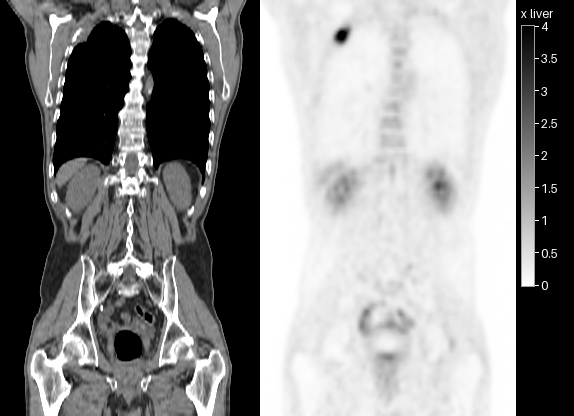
[18F]FDG PET/CT, coronal reformat; CT on the left, PET in inverted gray scale on the right.
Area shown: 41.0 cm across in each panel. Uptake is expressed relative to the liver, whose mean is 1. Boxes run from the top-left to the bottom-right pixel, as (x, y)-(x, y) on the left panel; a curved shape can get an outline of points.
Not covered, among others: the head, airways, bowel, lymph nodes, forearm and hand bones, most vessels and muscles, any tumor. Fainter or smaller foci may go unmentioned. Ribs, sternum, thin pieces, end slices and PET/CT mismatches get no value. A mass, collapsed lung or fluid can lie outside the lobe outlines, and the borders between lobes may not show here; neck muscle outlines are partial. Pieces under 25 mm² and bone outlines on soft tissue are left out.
The plane lies in the back part of the trunk.
| Structure | Location | Uptake |
|---|---|---|
| left kidney | (163, 166)-(191, 209) | mean uptake 1.8 times the liver's |
| right kidney | (66, 166)-(99, 209) | mean uptake 1.4 times the liver's |
| liver | (56, 160)-(85, 187) | mean uptake on this slice 0.9 times the whole liver's mean |
| left lower lobe | (146, 53)-(209, 177) | mean uptake 0.2 times the liver's |
| right lower lobe | (53, 66)-(130, 171) | mean uptake 0.2 times the liver's |
| left upper lobe | (150, 19)-(205, 68) | mean uptake 0.2 times the liver's |
| right upper lobe | (64, 22)-(130, 87) | mean uptake 0.2 times the liver's |
| spleen | (172, 163)-(176, 165) | - |
| aorta | (145, 75)-(155, 93) | - |
| left deep back muscles | (134, 188)-(171, 262) and (140, 0)-(156, 15) | mean uptake 0.4 times the liver's |
| right deep back muscles | (89, 197)-(125, 265) and (113, 0)-(132, 15) | mean uptake 0.4 times the liver's |
| left gluteus maximus | outline (200, 307) (203, 307) (207, 315) (210, 316) (211, 321) (216, 328) (216, 334) (214, 331) (212, 331) (212, 328) (210, 327) (204, 316) (201, 315) | - |
| right gluteus maximus | (36, 316)-(45, 334) | - |
| left gluteus medius | outline (176, 263) (181, 263) (190, 278) (194, 294) (193, 306) (203, 316) (211, 331) (218, 335) (218, 343) (214, 343) (213, 346) (205, 343) (198, 332) (195, 331) (195, 328) (186, 321) (180, 302) (178, 278) (175, 274) | mean uptake 0.4 times the liver's |
| right gluteus medius | outline (76, 260) (79, 260) (81, 271) (75, 291) (74, 306) (67, 318) (58, 325) (57, 331) (47, 341) (46, 346) (43, 349) (36, 349) (36, 335) (42, 334) (46, 316) (55, 306) (62, 282) (70, 269) (73, 268) | mean uptake 0.3 times the liver's |
| left gluteus minimus | outline (182, 319) (184, 319) (184, 321) (187, 322) (188, 325) (191, 325) (193, 331) (196, 332) (199, 338) (199, 343) (193, 334) (190, 334) (189, 331) (186, 331) | - |
| right gluteus minimus | outline (73, 313) (74, 318) (70, 322) (67, 331) (65, 332) (65, 334) (62, 335) (59, 343) (56, 343) (55, 346) (51, 346) (51, 344) (55, 343) (56, 338) (58, 338) (61, 334) (63, 328) (65, 328) (66, 325) (69, 324) | - |
| left ilium and acetabulum | (159, 256)-(193, 365) | mean uptake 0.3 times the liver's |
| left inferior pubic (ischiopubic) ramus and ischium | (140, 375)-(150, 390) | - |
| right ilium and acetabulum | (63, 256)-(97, 365) | mean uptake 0.3 times the liver's |
| right inferior pubic (ischiopubic) ramus and ischium | (107, 378)-(116, 390) | - |
| sacrum | (93, 269)-(121, 302) and (136, 269)-(163, 306) and (117, 285)-(138, 293) | mean uptake 0.4 times the liver's |
| left femur | (186, 350)-(225, 415) and (175, 341)-(193, 359) | mean uptake 0.2 times the liver's |
| right femur | (31, 338)-(83, 415) | mean uptake 0.1 times the liver's |
| left scapula | outline (213, 6) (216, 6) (216, 8) (217, 9) (217, 12) (216, 13) (216, 18) (215, 19) (215, 30) (216, 31) (216, 33) (218, 34) (218, 40) (219, 41) (220, 46) (221, 47) (221, 65) (223, 69) (223, 74) (225, 78) (226, 83) (228, 84) (228, 87) (229, 88) (229, 93) (228, 94) (228, 96) (226, 97) (226, 99) (223, 99) (223, 88) (224, 87) (224, 81) (223, 80) (223, 72) (222, 71) (222, 66) (220, 62) (220, 50) (219, 49) (219, 41) (217, 40) (217, 38) (216, 37) (216, 34) (214, 33) (213, 28) (211, 27) (211, 25) (210, 24) (208, 24) (208, 22) (207, 21) (205, 21) (205, 19) (204, 18) (197, 18) (197, 16) (196, 15) (196, 13) (199, 13) (199, 15) (200, 16) (207, 16) (208, 15) (208, 13) (210, 13) (211, 12) (211, 9) (213, 8) | mean uptake 0.5 times the liver's |
| right scapula | outline (50, 16) (58, 16) (59, 19) (65, 19) (66, 16) (69, 16) (69, 21) (64, 21) (63, 24) (59, 24) (58, 27) (55, 28) (55, 33) (53, 34) (50, 59) (51, 80) (48, 84) (52, 102) (51, 105) (47, 105) (47, 103) (45, 102) (45, 97) (48, 90) (48, 81) (50, 77) (49, 63) (52, 37) (52, 28) (49, 21) | mean uptake 0.4 times the liver's |
| vertebrae (parts of 17 levels) | (132, 0)-(138, 2) and (134, 6)-(141, 15) and (140, 9)-(159, 24) and (116, 13)-(135, 24) and (131, 22)-(149, 46) and (131, 47)-(147, 62) and (132, 59)-(144, 71) and (132, 72)-(141, 83) and (126, 84)-(142, 99) and (122, 100)-(143, 115) and (120, 113)-(144, 130) and (119, 134)-(143, 149) and (119, 153)-(125, 165) and (137, 153)-(145, 165) and (105, 169)-(157, 193) and (116, 188)-(120, 196) and (142, 188)-(145, 196) and (127, 200)-(133, 215) and (127, 219)-(132, 234) and (126, 238)-(132, 252) and (111, 253)-(148, 268) | mean uptake 0.9 times the liver's |
| right ribs | (109, 16)-(117, 21) and (126, 28)-(130, 37) and (73, 31)-(78, 40) and (65, 47)-(71, 55) and (61, 63)-(66, 71) and (58, 78)-(64, 87) and (56, 94)-(61, 102) and (54, 109)-(58, 121) and (52, 131)-(55, 146) and (112, 156)-(116, 165) and (49, 163)-(53, 177) and (51, 191)-(55, 202) and (66, 210)-(69, 218) | - |
| left ribs | (172, 13)-(177, 15) and (150, 25)-(154, 33) and (196, 34)-(203, 43) and (204, 53)-(210, 65) and (208, 72)-(212, 80) and (209, 91)-(213, 102) and (209, 109)-(213, 121) and (209, 131)-(212, 146) and (147, 156)-(152, 165) and (206, 160)-(210, 174) and (200, 188)-(205, 196) and (189, 206)-(193, 215) | - |
On PET there is increased uptake at (174, 181)-(185, 190), in or next to the left kidney (peak uptake 2.9 times the liver's mean).
A focus of increased uptake lies in the chest, right of the midline, next to the right upper lobe, at (75, 25)-(90, 43); peak above 4 times the liver's mean, the top of the scale.
There is increased uptake at (128, 357)-(130, 359) (peak uptake 2.0 times the liver's mean).